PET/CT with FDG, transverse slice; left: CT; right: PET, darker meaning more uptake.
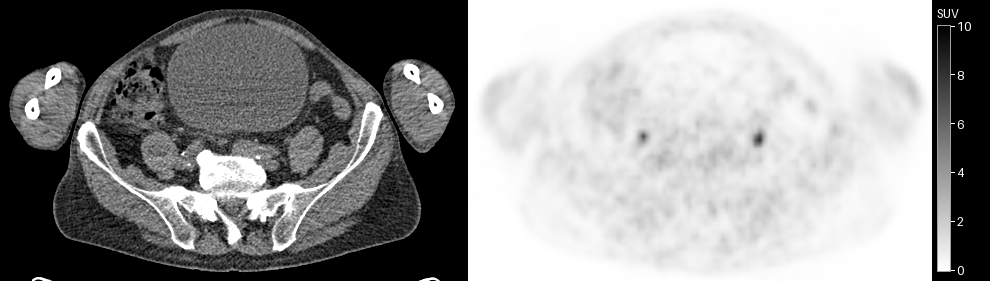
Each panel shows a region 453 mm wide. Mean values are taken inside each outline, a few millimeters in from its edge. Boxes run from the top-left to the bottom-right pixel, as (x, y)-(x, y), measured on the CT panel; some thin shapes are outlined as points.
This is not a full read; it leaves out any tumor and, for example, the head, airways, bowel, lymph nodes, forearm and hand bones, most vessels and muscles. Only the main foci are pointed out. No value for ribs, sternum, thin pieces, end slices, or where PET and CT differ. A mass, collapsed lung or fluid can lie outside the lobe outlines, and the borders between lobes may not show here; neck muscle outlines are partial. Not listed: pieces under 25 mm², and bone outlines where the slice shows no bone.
The slice passes through the pelvis.
The urinary bladder is at (167, 22)-(309, 135), peak SUV 2.5 in this picture. Left iliac artery: (246, 141)-(279, 156). The right iliac artery is at (180, 141)-(199, 156). Left iliac vein, outline (239, 141) (247, 142) (255, 150) (257, 157) (272, 156) (279, 162) (278, 169) (265, 169) (256, 158) (234, 152) (234, 144), SUVmean about 1.9. The right iliac vein is at (179, 156)-(195, 169). The left deep back muscles are at (242, 225)-(267, 253), SUVmean about 1.2. The right deep back muscles are at (197, 224)-(227, 253), SUVmean about 0.9. Left gluteus maximus, (299, 221)-(352, 246), SUVmean about 0.8. The right gluteus maximus is at (140, 231)-(169, 247). Left gluteus medius, outline (383, 133) (390, 139) (389, 160) (369, 198) (332, 223) (318, 229) (305, 229) (303, 225) (311, 211) (323, 197) (367, 163), SUVmean about 1.0. The right gluteus medius is at outline (82, 159) (88, 159) (117, 187) (152, 208) (164, 222) (164, 232) (148, 229) (103, 206) (86, 183), SUVmean about 0.9. Left iliacus, outline (357, 117) (359, 133) (352, 158) (324, 180) (306, 184) (306, 177) (325, 161) (331, 148) (348, 140), SUVmean about 1.1. The left psoas is at (288, 128)-(321, 170), SUVmean about 1.0 away from the focus. The right psoas is at (143, 133)-(176, 175), SUVmean about 1.0. The right iliacus is at outline (103, 139) (107, 139) (120, 165) (138, 168) (158, 179) (161, 184) (148, 187) (125, 178) (106, 153), SUVmean about 1.2. Left ilium, outline (368, 102) (378, 105) (381, 111) (372, 146) (353, 169) (305, 211) (296, 228) (295, 240) (284, 249) (273, 249) (273, 227) (296, 193) (297, 185) (318, 187) (350, 163) (357, 149) (363, 111), SUVmean about 1.6. Right ilium outline (89, 119) (95, 125) (108, 163) (125, 181) (146, 191) (169, 188) (176, 207) (193, 228) (193, 249) (177, 244) (152, 204) (120, 184) (83, 152) (79, 130): SUVmean about 1.2. Sacrum outline (283, 184) (296, 185) (295, 193) (287, 203) (279, 204) (275, 212) (265, 218) (259, 213) (251, 213) (253, 211) (248, 209) (244, 196) (219, 196) (215, 199) (216, 207) (233, 222) (236, 233) (230, 233) (215, 210) (213, 215) (196, 210) (190, 212) (174, 200) (170, 189) (182, 187) (204, 191) (202, 187) (213, 190) (256, 187) (273, 190): SUVmean about 1.4. Vertebra (200, 156)-(265, 186) and (203, 214)-(216, 221): SUVmean about 1.5.
Focal uptake over the left psoas, at (285, 132)-(295, 145): peak SUV 8.0 in this picture.
There is increased uptake at (172, 132)-(178, 141) (peak SUV 6.9 in this picture).